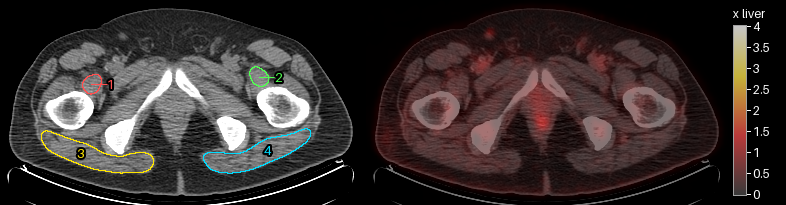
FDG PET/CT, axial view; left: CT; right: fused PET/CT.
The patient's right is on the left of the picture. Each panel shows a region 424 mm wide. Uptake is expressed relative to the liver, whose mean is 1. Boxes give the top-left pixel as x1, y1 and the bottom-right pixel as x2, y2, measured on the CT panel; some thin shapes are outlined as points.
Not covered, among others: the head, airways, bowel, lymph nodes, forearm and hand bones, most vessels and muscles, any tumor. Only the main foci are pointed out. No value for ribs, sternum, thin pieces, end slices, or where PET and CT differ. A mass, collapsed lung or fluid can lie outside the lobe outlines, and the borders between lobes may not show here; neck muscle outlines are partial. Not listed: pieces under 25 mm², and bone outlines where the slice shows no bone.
Pelvic level.
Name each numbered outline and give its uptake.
1: right iliopsoas, mean uptake 0.4 times the liver's
2: left iliopsoas, mean uptake 0.3 times the liver's
3: right gluteus maximus, mean uptake 0.3 times the liver's
4: left gluteus maximus, mean uptake 0.2 times the liver's
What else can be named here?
Left ischium: x1=218 y1=116 x2=245 y2=150; mean uptake 0.4 times the liver's
Left pubic bone: x1=175 y1=68 x2=202 y2=100; mean uptake 0.4 times the liver's
Right ischium: x1=105 y1=116 x2=135 y2=153; mean uptake 0.5 times the liver's
Right pubic bone: outline 168,69 171,76 168,87 138,112
Left femur: x1=256 y1=87 x2=308 y2=127; mean uptake 0.3 times the liver's
Right femur: x1=46 y1=91 x2=93 y2=129; mean uptake 0.4 times the liver's